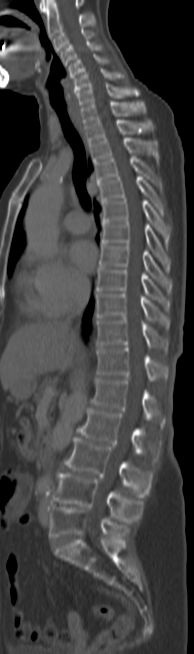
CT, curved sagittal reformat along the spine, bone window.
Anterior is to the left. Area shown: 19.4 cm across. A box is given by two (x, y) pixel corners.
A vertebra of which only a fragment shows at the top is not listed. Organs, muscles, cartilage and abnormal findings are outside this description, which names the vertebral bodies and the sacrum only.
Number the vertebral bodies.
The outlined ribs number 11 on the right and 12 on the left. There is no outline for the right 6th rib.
Numbering runs down from C1 and counts 12 vertebrae as thoracic, with or without ribs. That leaves five lumbar vertebrae above the sacrum.
The C2 vertebra is at (47, 0)-(60, 38) (only partly shown). The C3 vertebra is at (54, 36)-(67, 48). The C4 vertebra is at (61, 49)-(74, 61). The C5 vertebra is at (69, 63)-(82, 74). C6 at (75, 76)-(89, 88). C7 at (78, 90)-(92, 102). T1 at (81, 107)-(96, 119). T2: (86, 123)-(102, 139). T3: (90, 142)-(110, 158). T4 at (95, 161)-(116, 179). T5: (100, 180)-(122, 199). T6: (102, 201)-(127, 221). T7 at (102, 225)-(128, 242). T8 at (100, 246)-(128, 266). T9 at (97, 270)-(127, 290). T10: (97, 294)-(125, 317). T11: (97, 321)-(127, 343). T12: (97, 350)-(128, 374). L1: (94, 381)-(127, 407). L2: (82, 411)-(119, 440). The L3 vertebra is at (68, 441)-(108, 472). L4 at (58, 474)-(96, 505). L5: (50, 507)-(85, 536). The sacrum and coccyx are at (54, 537)-(152, 638).